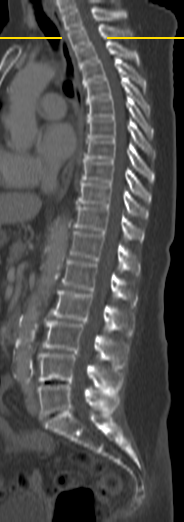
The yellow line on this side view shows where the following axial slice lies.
The line runs through the body of T2.
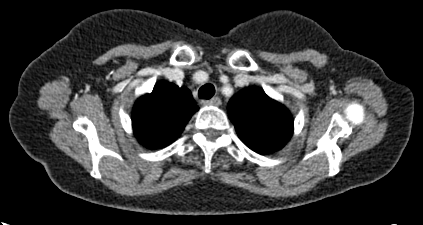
Transverse CT slice, soft-tissue window.
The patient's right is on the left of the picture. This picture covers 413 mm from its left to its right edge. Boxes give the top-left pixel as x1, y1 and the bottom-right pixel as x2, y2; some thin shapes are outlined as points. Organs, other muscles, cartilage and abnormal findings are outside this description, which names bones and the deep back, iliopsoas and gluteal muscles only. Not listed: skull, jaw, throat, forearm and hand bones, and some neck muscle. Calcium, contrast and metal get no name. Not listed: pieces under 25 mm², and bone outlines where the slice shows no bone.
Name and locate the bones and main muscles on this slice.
The T2 vertebra is at x1=196 y1=106 x2=227 y2=128 and outline 193,135 204,138 210,143 214,143 218,138 227,141 216,148 212,154 209,171 205,171 205,154 201,146 193,139. The part of T3 is at x1=228 y1=146 x2=241 y2=160 and x1=179 y1=144 x2=192 y2=154 and x1=219 y1=135 x2=229 y2=142. Left rib 1: x1=262 y1=86 x2=283 y2=100. Left rib 2: x1=295 y1=110 x2=303 y2=134. Left rib 3 at outline 230,128 241,143 255,154 280,162 261,165 248,159 231,138. Right rib 1: x1=136 y1=78 x2=155 y2=96. Right rib 2 at x1=119 y1=109 x2=131 y2=133. Right rib 3: outline 183,138 185,138 178,150 168,154 163,159 147,159 141,156 142,154 154,154. Left clavicle at x1=229 y1=51 x2=258 y2=70. Right clavicle at x1=170 y1=46 x2=194 y2=64. The left humerus is at x1=342 y1=103 x2=363 y2=126. The left scapula is at x1=310 y1=114 x2=352 y2=175. Right scapula at outline 79,117 90,120 100,143 123,160 104,155 98,163 99,177 91,174 92,158 86,136 73,127. Left paraspinal muscles at x1=213 y1=152 x2=240 y2=173. Right paraspinal muscles: x1=176 y1=149 x2=203 y2=171.